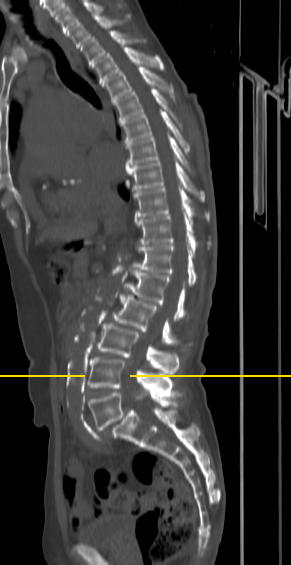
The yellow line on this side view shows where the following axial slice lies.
The line crosses the L4 vertebral body.
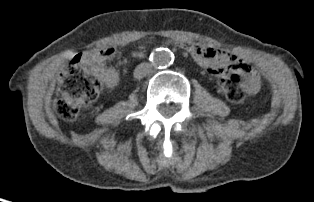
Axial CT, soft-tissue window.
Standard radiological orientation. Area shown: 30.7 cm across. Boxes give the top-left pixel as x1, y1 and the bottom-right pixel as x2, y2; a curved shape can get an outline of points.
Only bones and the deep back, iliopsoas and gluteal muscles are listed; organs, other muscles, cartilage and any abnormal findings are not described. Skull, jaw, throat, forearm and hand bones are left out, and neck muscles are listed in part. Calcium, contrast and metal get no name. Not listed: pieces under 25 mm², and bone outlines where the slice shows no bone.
[{"structure": "part of L3", "location": "x1=150 y1=124 x2=159 y2=135"}, {"structure": "L4 vertebra", "location": "outline 162,71 182,75 189,85 188,115 170,125 166,149 165,125 161,120 155,119 146,129 138,117 127,118 145,107 149,81"}, {"structure": "left deep back muscles", "location": "x1=174 y1=128 x2=231 y2=176"}, {"structure": "right deep back muscles", "location": "x1=98 y1=128 x2=160 y2=179"}, {"structure": "left psoas", "location": "x1=194 y1=84 x2=226 y2=115"}, {"structure": "right psoas", "location": "x1=99 y1=92 x2=138 y2=124"}]